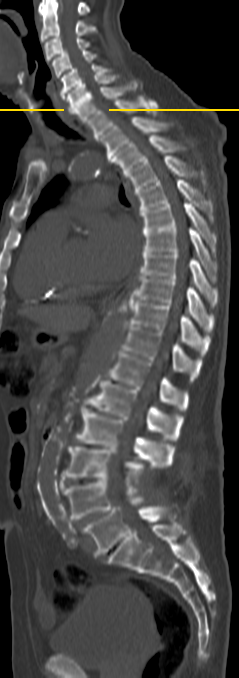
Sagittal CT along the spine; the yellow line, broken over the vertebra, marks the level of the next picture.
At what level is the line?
The line runs through the body of C7.
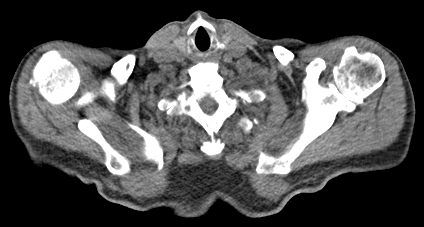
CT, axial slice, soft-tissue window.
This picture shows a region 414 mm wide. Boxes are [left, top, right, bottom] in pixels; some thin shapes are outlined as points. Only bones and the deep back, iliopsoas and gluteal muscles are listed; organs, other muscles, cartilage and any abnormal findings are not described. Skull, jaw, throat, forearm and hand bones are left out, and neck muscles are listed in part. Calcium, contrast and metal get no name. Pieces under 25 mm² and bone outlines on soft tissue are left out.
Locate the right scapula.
Outline 83,119 91,120 106,141 129,161 129,171 115,173 107,166 102,148 79,129 78,122 and [76, 76, 116, 106] and [132, 127, 161, 167].
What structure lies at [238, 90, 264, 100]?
Left rib.
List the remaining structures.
Part of T1: outline 219,90 237,100 238,104 212,134 215,141 223,145 220,152 207,153 201,148 205,142 211,142 212,137 201,123 188,113 170,115 167,111 182,94 187,99 198,94 200,98 195,101 201,112 212,116 219,107 212,94
Right clavicle: [110, 54, 134, 85]
Left humerus: [333, 47, 384, 103]
Right deep back muscles: [175, 119, 204, 153]
C7 vertebra: [179, 65, 221, 92]
Right rib: [158, 100, 171, 109]
Part of C6: [195, 63, 212, 67]
Right humerus: [32, 51, 79, 104]
Part of T2: [239, 119, 251, 130]
Left clavicle: [273, 46, 293, 65]
Left scapula: outline 316,59 324,63 318,83 322,87 335,84 356,106 351,111 338,112 332,124 304,149 287,172 259,172 260,154 269,153 264,151 266,143 290,124 289,120 305,118 304,81 310,64
Left deep back muscles: [219, 120, 244, 155]